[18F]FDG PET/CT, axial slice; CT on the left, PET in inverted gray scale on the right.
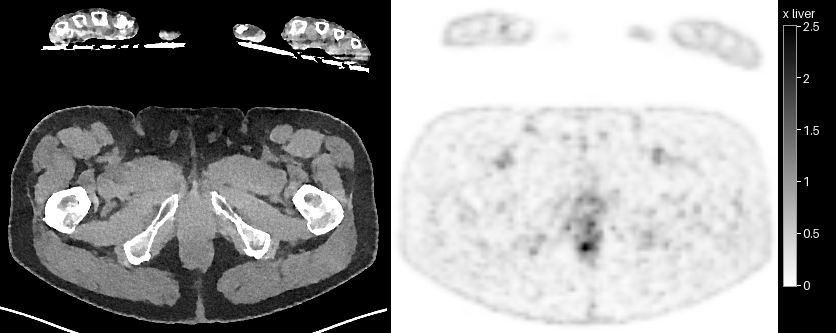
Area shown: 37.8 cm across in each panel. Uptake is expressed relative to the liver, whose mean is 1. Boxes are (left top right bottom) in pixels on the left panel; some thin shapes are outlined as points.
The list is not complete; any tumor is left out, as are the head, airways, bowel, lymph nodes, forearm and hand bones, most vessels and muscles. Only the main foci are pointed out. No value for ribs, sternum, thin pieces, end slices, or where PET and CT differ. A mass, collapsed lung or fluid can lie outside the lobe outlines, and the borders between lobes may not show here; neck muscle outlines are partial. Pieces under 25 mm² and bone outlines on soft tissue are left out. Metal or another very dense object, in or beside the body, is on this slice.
Pelvis.
On this slice:
Left gluteus maximus: (221 229 353 301); about 0.2 x liver
Right gluteus maximus: (35 230 176 303); about 0.2 x liver
Left iliopsoas muscle: (288 165 305 184); about 0.1 x liver
Right iliopsoas muscle: (81 172 91 186)
Left ischiopubic ramus and ischium: outline 210,192 221,195 232,213 247,226 269,235 269,245 260,259 245,253 244,241 235,227 218,214; about 0.5 x liver
Right ischiopubic ramus and ischium: outline 170,195 177,197 174,211 158,227 148,259 140,263 130,262 124,244 152,225 162,203; about 0.5 x liver
Left femur: (293 184 343 234); about 0.2 x liver
Right femur: (44 186 89 231); about 0.2 x liver